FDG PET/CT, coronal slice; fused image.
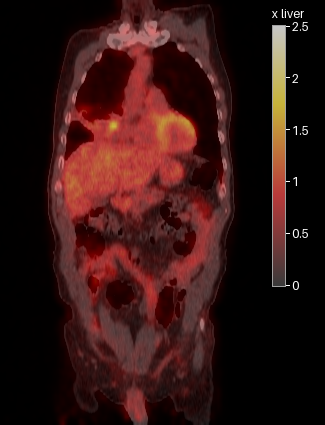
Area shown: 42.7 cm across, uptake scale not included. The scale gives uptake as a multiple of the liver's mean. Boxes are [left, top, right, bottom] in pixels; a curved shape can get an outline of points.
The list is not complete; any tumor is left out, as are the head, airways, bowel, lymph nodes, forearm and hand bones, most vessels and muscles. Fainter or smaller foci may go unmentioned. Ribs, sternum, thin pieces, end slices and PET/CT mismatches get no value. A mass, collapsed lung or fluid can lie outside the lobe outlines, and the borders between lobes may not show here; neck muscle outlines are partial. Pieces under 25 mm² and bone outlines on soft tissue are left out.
The plane lies in the front part of the trunk.
Anatomy and uptake:
- Gallbladder: [89, 197, 108, 205]; mean uptake 0.6 times the liver's
- Liver: [62, 141, 168, 221]; mean uptake on this slice 1.0 times the whole liver's mean
- Left lower lobe: outline 207,144 213,153 215,150 215,152 221,156 221,177 219,174 219,166 216,165 216,162 213,161 212,158 208,158 207,155 202,155 201,152 198,152 202,147 204,147 205,150
- Right lower lobe: [65, 122, 92, 158]; mean uptake 0.3 times the liver's
- Right middle lobe: [76, 103, 121, 124]; mean uptake 0.6 times the liver's
- Left upper lobe: [155, 44, 219, 152]; mean uptake 0.2 times the liver's
- Right upper lobe: [76, 50, 132, 105]; mean uptake 0.3 times the liver's
- Pancreas: [130, 191, 163, 218]
- Stomach: [159, 159, 182, 186] and [131, 187, 148, 202]; mean uptake 0.9 times the liver's
- Myocardium: outline 171,112 173,112 174,116 185,116 196,128 198,140 196,146 193,149 189,149 188,152 174,152 162,140 159,125 161,119 170,116; mean uptake 1.2 times the liver's
- Right atrium: [115, 106, 138, 143]; mean uptake 0.7 times the liver's
- Left ventricle: [169, 122, 193, 149]; mean uptake 0.9 times the liver's
- Right ventricle: [135, 103, 171, 152]; mean uptake 0.8 times the liver's
- Aorta: [125, 56, 150, 115]; mean uptake 0.8 times the liver's
- Pulmonary artery: [146, 87, 165, 102]; mean uptake 0.7 times the liver's
- Left ilium: [201, 322, 203, 327]
- Left clavicle: [145, 22, 156, 36]; mean uptake 0.6 times the liver's
- Right clavicle: [120, 25, 129, 36]
- Sternum: [121, 31, 153, 46]
- Right ribs: [96, 53, 101, 61] and [81, 75, 85, 83] and [73, 94, 75, 102] and [65, 112, 69, 124] and [61, 134, 65, 143] and [59, 156, 63, 168] and [55, 181, 60, 190]
- Left ribs: [178, 44, 183, 52] and [196, 59, 201, 68] and [208, 75, 212, 83] and [214, 91, 218, 99] and [217, 109, 221, 121] and [218, 131, 223, 143] and [222, 159, 226, 168] and [220, 184, 225, 196]
Focal uptake in the chest, right of the midline, at [109, 122, 114, 130]: peak uptake 1.8 times the liver's mean.